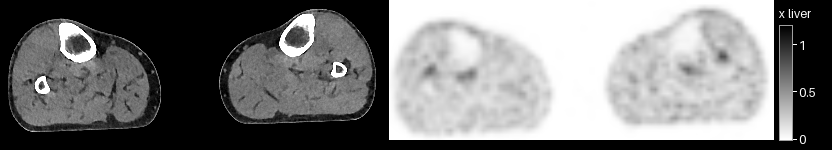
PET/CT with FDG, axial slice; CT on the left, PET in inverted gray scale on the right.
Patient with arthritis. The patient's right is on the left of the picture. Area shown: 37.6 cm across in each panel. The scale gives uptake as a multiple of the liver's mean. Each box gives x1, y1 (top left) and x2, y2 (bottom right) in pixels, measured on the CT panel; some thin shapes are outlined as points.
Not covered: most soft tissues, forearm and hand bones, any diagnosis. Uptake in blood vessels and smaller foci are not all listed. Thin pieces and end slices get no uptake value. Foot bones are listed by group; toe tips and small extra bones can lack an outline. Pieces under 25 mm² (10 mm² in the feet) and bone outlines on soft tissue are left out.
Lower legs.
[{"structure": "left fibula", "location": "x1=332 y1=61 x2=347 y2=76"}, {"structure": "right fibula", "location": "x1=34 y1=76 x2=49 y2=93"}, {"structure": "left tibia", "location": "x1=280 y1=13 x2=314 y2=57", "uptake": "mean uptake 0.1 times the liver's"}, {"structure": "right tibia", "location": "x1=57 y1=22 x2=96 y2=63", "uptake": "mean uptake 0.1 times the liver's"}]